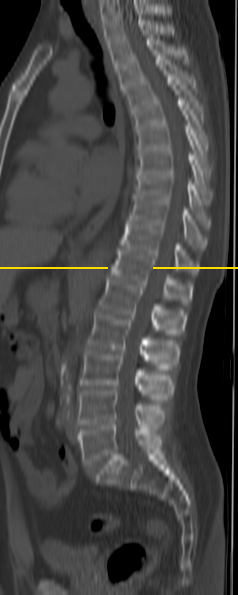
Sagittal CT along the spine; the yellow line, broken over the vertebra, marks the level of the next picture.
The slice is at T12.
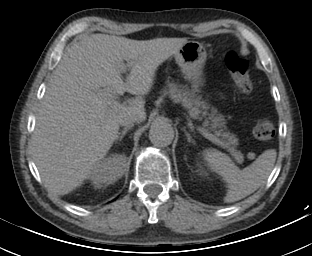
Transverse CT slice, soft-tissue window.
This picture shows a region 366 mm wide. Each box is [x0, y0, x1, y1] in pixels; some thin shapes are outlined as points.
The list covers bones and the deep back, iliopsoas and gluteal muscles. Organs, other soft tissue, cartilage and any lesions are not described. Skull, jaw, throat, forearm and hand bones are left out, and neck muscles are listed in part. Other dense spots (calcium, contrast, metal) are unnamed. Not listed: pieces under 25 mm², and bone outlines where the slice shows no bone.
Structures:
Part of T11: [142, 199, 159, 222]
T12 vertebra: [136, 148, 171, 198]
Left 7th rib: [262, 59, 270, 67]
Left 8th rib: [273, 87, 279, 101]
Left 9th rib: [280, 123, 285, 136]
Left 10th rib: [267, 168, 279, 186]
Left 11th rib: [216, 207, 238, 215]
Left 12th rib: [172, 181, 177, 189]
Right 7th rib: [50, 54, 59, 68]
Right 8th rib: [37, 84, 44, 98]
Right 9th rib: [28, 116, 33, 131]
Right 10th rib: [29, 162, 40, 181]
Right 11th rib: [65, 205, 88, 215]
Right 12th rib: [127, 181, 135, 192]
Left deep back muscles: [159, 203, 212, 230]
Right deep back muscles: [91, 202, 145, 230]